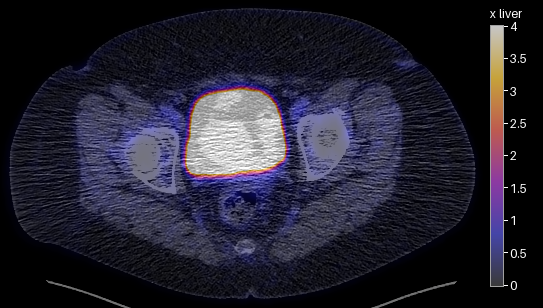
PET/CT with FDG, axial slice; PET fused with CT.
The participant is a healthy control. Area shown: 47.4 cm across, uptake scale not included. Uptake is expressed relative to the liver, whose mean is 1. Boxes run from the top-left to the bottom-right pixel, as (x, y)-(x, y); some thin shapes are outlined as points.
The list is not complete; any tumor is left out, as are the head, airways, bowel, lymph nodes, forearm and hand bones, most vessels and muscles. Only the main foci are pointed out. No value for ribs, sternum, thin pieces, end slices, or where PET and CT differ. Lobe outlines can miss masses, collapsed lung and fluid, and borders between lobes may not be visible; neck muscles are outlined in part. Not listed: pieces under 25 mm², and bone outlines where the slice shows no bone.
The slice passes through the pelvis.
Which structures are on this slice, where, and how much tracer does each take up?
Urinary bladder at (216, 92)-(240, 109). Left external iliac or femoral artery: (300, 95)-(309, 105). Right external iliac or femoral artery: (160, 104)-(170, 114). Left external iliac or femoral vein: (290, 101)-(301, 119). The right external iliac or femoral vein is at (170, 109)-(184, 128). Left gluteus maximus (273, 164)-(393, 260): mean uptake 0.2 times the liver's. Right gluteus maximus, outline (87, 175) (105, 187) (142, 196) (178, 213) (218, 244) (221, 259) (213, 263) (191, 259) (93, 211) (85, 202) (83, 191), mean uptake 0.2 times the liver's. Left gluteus medius, (356, 98)-(398, 171), mean uptake 0.3 times the liver's. The right gluteus medius is at (77, 113)-(116, 183), mean uptake 0.3 times the liver's. Left gluteus minimus (342, 103)-(369, 168): mean uptake 0.3 times the liver's. The right gluteus minimus is at (108, 146)-(133, 179). Left iliopsoas (307, 84)-(349, 112): mean uptake 0.3 times the liver's. Right iliopsoas, (127, 96)-(169, 125), mean uptake 0.3 times the liver's. Left ilium and acetabulum (296, 110)-(349, 181): mean uptake 0.3 times the liver's. Right ilium and acetabulum, (134, 126)-(178, 193), mean uptake 0.3 times the liver's. The coccyx or lowest sacrum is at (240, 240)-(251, 251). Right femur (123, 133)-(160, 171): mean uptake 0.2 times the liver's.
On PET there is increased uptake at (185, 87)-(286, 176), in or next to the urinary bladder (peak above 4 times the liver's mean, the top of the scale). The bladder's area of uptake on PET is larger than its outline on the CT.